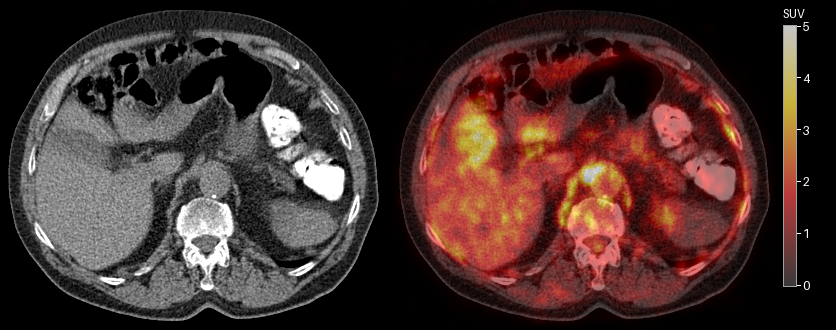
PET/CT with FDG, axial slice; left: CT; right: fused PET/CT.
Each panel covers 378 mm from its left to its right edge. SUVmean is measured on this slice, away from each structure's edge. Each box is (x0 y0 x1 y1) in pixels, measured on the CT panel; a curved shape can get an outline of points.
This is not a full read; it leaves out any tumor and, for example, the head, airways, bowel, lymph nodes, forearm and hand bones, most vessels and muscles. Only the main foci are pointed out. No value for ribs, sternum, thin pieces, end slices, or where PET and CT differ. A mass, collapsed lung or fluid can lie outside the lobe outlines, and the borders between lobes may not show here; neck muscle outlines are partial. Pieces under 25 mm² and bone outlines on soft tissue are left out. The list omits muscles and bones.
The slice passes through the abdomen.
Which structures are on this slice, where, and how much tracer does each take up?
Anatomy and uptake:
Right adrenal gland: (155 179 171 190)
Gallbladder: (53 128 109 164); SUVmean 2.8 outside the foci
Liver: (36 99 183 268); SUVmean 2.0 outside the focus
Pancreas: (275 171 292 188)
Spleen: (272 199 335 247); SUVmean 1.1
Stomach: (159 55 272 156); SUVmean 0.4
Aorta: (199 166 229 196); SUVmean 2.2 away from the focus
Inferior vena cava: (155 169 174 181)
Portal and splenic vein: (130 162 146 171)
A focus of increased uptake lies at the edge of the aorta, at (192 165 211 182); peak above SUV 5, the top of the scale. There is a focus of increased uptake in the gallbladder (peak SUV 4.5 in this picture), at (81 132 89 140). There is a focus of increased uptake at the edge of the gallbladder (peak SUV 4.5 in this picture), at (80 139 101 161). There is a focus of increased uptake in the liver (peak SUV 4.3 in this picture), at (82 119 89 123).